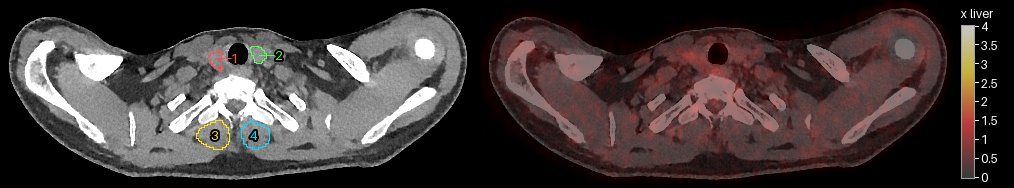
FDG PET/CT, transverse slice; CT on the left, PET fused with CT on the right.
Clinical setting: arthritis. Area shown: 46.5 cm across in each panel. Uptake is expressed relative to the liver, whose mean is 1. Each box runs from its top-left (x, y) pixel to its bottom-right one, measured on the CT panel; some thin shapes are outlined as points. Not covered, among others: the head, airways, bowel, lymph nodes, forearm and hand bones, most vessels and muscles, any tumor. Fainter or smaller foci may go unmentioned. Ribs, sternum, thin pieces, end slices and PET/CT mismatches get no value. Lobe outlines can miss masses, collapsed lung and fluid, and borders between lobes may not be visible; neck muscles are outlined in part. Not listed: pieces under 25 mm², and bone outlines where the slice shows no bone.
Lower neck and top of the chest.
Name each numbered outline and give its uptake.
1: right thyroid lobe
2: left thyroid lobe
3: right deep back muscles, mean uptake 0.3 times the liver's
4: left deep back muscles, mean uptake 0.3 times the liver's
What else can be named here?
Left clavicle: outline (322, 39) (353, 53) (368, 72) (367, 80) (354, 77) (326, 51) (320, 43); mean uptake 0.4 times the liver's
Right clavicle: (79, 52) to (129, 80); mean uptake 0.3 times the liver's
Left humerus: (408, 32) to (441, 68); mean uptake 0.1 times the liver's
Left scapula: outline (423, 90) (428, 92) (427, 97) (394, 118) (378, 140) (360, 144) (360, 139) (374, 125) (392, 115) (409, 96) and (328, 118) to (336, 137); mean uptake 0.4 times the liver's
Right scapula: outline (45, 41) (52, 41) (54, 49) (44, 59) (44, 77) (79, 115) (103, 133) (106, 146) (91, 140) (74, 115) (27, 88) (25, 70) (28, 61) and (128, 119) to (133, 144); mean uptake 0.3 times the liver's
Vertebrae (parts of two levels): (216, 75) to (253, 89) and (201, 95) to (272, 123); mean uptake 0.5 times the liver's
Right ribs: outline (213, 90) (212, 101) (183, 129) (176, 132) (168, 128) (171, 121) (195, 105) (206, 92) and (169, 94) to (185, 109)
Left ribs: outline (256, 89) (260, 89) (270, 102) (295, 119) (300, 125) (299, 128) (289, 129) (261, 106) (255, 99) and (289, 94) to (305, 110)